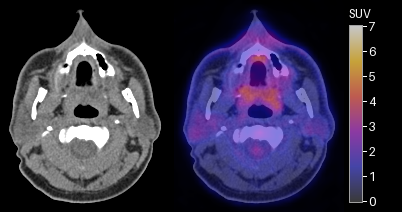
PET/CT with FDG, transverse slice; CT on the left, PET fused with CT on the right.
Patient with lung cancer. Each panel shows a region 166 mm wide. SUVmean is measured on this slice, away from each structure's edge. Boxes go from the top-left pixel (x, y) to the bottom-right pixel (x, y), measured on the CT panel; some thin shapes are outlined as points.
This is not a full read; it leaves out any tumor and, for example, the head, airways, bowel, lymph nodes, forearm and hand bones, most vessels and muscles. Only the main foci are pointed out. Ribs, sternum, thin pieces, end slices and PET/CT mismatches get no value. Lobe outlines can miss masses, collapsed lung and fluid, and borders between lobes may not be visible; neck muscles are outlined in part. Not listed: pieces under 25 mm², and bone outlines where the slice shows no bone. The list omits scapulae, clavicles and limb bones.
Level of the upper cervical spine.
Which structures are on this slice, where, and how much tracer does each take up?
Cervical vertebrae (parts of two levels) at (67, 125) to (105, 146) and (104, 128) to (108, 138) and (60, 130) to (63, 141).
A focus of increased uptake lies at the level of the upper neck, over 4 cm in front of the spine, near the midline, at (77, 54) to (92, 62); peak SUV 4.0 in this picture. A focus of increased uptake lies at the level of the upper neck, near the midline, in front of the spine, at (62, 82) to (106, 109); peak SUV 4.0 in this picture.